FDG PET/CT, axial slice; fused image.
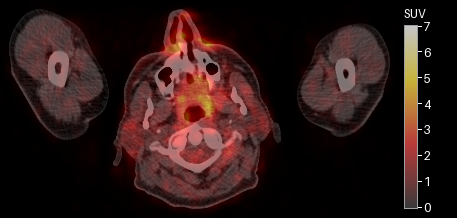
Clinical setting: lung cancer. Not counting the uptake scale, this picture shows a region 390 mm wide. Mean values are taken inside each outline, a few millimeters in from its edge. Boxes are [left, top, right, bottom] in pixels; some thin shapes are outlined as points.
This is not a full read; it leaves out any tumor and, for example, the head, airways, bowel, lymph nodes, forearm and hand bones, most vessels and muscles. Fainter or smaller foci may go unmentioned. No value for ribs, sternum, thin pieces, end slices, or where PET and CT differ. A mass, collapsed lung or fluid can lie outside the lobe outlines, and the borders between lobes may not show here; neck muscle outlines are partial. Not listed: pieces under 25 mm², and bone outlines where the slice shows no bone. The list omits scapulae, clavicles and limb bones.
Level of the upper cervical spine.
Outlined structures:
- Cervical vertebrae (parts of two levels): outline 192,126 198,128 190,129 184,136 183,148 177,153 179,158 185,163 201,164 220,150 220,154 200,171 185,168 171,155 150,149 156,141 167,149 168,139 173,133 and [204, 129, 221, 148] and [188, 130, 201, 143] and [227, 132, 240, 145]; SUVmean about 1.8
A focus of increased uptake lies at the level of the upper neck, near the midline, in front of the spine, at [176, 74, 220, 129]; peak SUV 5.0 in this picture. There is a focus of increased uptake at the level of the upper neck, over 4 cm in front of the spine, near the midline (peak SUV 4.4 in this picture), at [195, 35, 214, 48]. There is a focus of increased uptake at the level of the upper neck, over 4 cm in front of the spine (peak SUV 4.2 in this picture), at [165, 31, 186, 54].